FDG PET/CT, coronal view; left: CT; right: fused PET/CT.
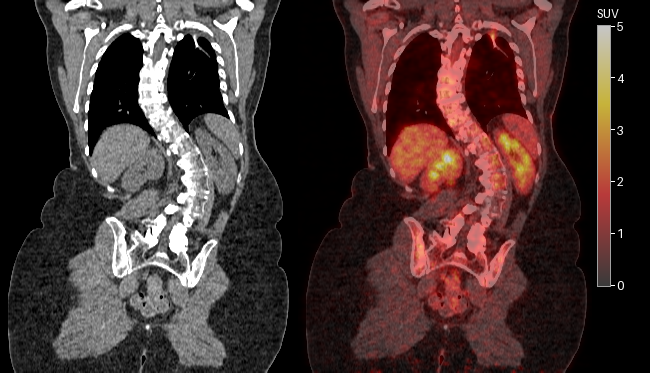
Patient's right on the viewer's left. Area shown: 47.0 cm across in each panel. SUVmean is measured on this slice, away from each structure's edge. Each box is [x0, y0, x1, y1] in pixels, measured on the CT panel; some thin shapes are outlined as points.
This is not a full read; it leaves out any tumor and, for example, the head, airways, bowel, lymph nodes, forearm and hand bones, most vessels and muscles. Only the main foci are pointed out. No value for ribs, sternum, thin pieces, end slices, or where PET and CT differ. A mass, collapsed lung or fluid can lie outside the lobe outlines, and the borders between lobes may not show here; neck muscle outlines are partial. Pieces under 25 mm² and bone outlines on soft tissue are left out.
The plane lies in the back part of the trunk.
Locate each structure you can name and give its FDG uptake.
The left kidney is at [196, 129, 236, 194], SUVmean 2.6, above the liver. Right kidney, [121, 148, 164, 190], SUVmean 2.9, above the liver. The liver is at [91, 124, 149, 183], SUVmean 2.2. Left lower lobe, [167, 49, 228, 128], SUVmean 0.7, well below the liver. The right lower lobe is at [88, 67, 153, 153], SUVmean 0.6, well below the liver. The left upper lobe is at [176, 36, 216, 66], SUVmean 1.0, below the liver. The right upper lobe is at [95, 34, 142, 80], SUVmean 0.6, well below the liver. Spleen [203, 114, 237, 156]: SUVmean 1.6, below the liver. The left deep back muscles are at [162, 0, 181, 23], SUVmean 0.8. The right deep back muscles are at [138, 0, 155, 29], SUVmean 0.7. Left gluteus maximus [168, 268, 226, 363]: SUVmean 0.5. The right gluteus maximus is at [60, 249, 128, 357], SUVmean 0.5. The left gluteus medius is at [204, 247, 219, 275], SUVmean 0.6. Right gluteus medius, [93, 221, 112, 269], SUVmean 0.6. The left psoas is at [199, 199, 212, 226]. Left ilium, outline 209,240 216,240 216,243 205,257 202,273 194,286 187,286 187,276 192,269 193,261, SUVmean 1.6. Right ilium [105, 217, 128, 276]: SUVmean 1.7. Sacrum [126, 231, 189, 284]: SUVmean 1.4. Right clavicle [86, 0, 100, 8]: SUVmean 0.9. Left scapula, outline 232,17 236,17 236,21 235,22 235,25 231,32 231,36 233,39 233,42 234,43 234,46 235,47 235,51 236,52 236,66 237,67 237,95 235,95 235,90 237,87 237,81 236,80 236,77 235,76 235,54 234,53 234,45 230,37 228,35 228,34 226,33 225,31 223,31 222,29 220,29 220,28 218,27 217,25 215,25 215,24 213,23 213,21 216,21 217,22 219,22 220,24 225,24 226,22 228,21 230,21 and [236, 0, 252, 10], SUVmean 1.0. The right scapula is at outline 85,26 90,26 91,28 98,28 98,31 97,33 95,34 95,35 92,36 91,38 89,39 84,49 84,59 83,60 83,65 81,67 81,80 80,81 80,85 78,88 78,95 77,96 77,102 78,103 78,110 77,111 74,111 73,110 73,107 74,106 74,101 75,100 75,97 76,96 76,94 77,93 77,88 79,85 79,75 80,74 80,71 81,70 81,66 82,65 82,60 84,57 84,49 85,48 85,43 86,42 86,39 85,38 85,34 84,33 and [65, 0, 86, 10] and [101, 22, 104, 27], SUVmean 1.1. Vertebrae (parts of 18 levels) [156, 0, 160, 1] and [156, 6, 160, 12] and [156, 15, 164, 21] and [173, 21, 181, 29] and [142, 22, 144, 27] and [152, 24, 171, 35] and [143, 30, 158, 42] and [165, 34, 174, 42] and [148, 43, 153, 59] and [159, 49, 167, 63] and [142, 60, 161, 76] and [138, 73, 157, 87] and [138, 88, 158, 102] and [142, 99, 163, 117] and [150, 111, 173, 130] and [159, 122, 186, 141] and [168, 135, 198, 155] and [177, 152, 206, 173] and [182, 172, 208, 192] and [176, 193, 206, 215] and [165, 204, 180, 213] and [182, 212, 192, 226] and [142, 216, 164, 233] and [170, 225, 186, 241]: SUVmean 1.7. Right ribs: outline 123,24 130,24 131,27 129,29 123,29 122,31 115,33 114,35 107,38 105,42 107,36 113,30 115,30 119,26 122,26 and [132, 30, 141, 38] and [143, 43, 147, 50] and [95, 47, 105, 59] and [143, 54, 145, 63] and [91, 64, 96, 74] and [87, 82, 92, 95] and [85, 101, 87, 111] and [84, 120, 87, 130] and [85, 144, 87, 155] and [91, 169, 95, 177] and [107, 186, 113, 190]. The left ribs are at outline 185,22 198,22 199,24 202,24 211,32 212,36 206,31 198,29 197,27 185,27 183,25 and [176, 34, 181, 38] and [212, 43, 220, 51] and [168, 47, 172, 55] and [217, 56, 223, 65] and [163, 60, 167, 66] and [218, 69, 224, 78] and [160, 71, 164, 78] and [220, 82, 226, 91] and [159, 82, 162, 89] and [223, 94, 227, 104] and [161, 94, 166, 102] and [229, 111, 233, 121] and [240, 142, 242, 155] and [237, 174, 240, 181].
On PET there is increased uptake at [134, 172, 137, 175], [138, 165, 144, 168] and [145, 154, 153, 162], in or next to the right kidney (brightest of these: peak above SUV 5, the top of the scale).